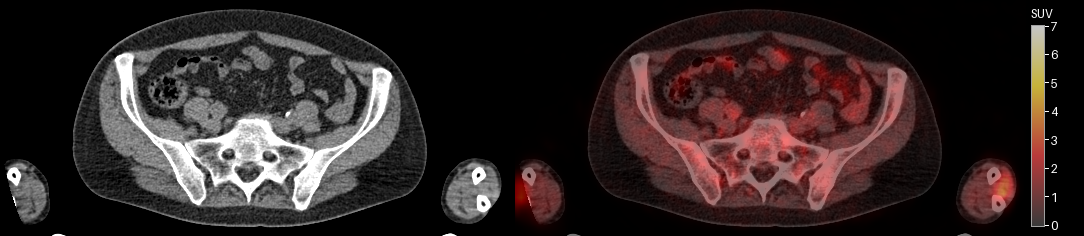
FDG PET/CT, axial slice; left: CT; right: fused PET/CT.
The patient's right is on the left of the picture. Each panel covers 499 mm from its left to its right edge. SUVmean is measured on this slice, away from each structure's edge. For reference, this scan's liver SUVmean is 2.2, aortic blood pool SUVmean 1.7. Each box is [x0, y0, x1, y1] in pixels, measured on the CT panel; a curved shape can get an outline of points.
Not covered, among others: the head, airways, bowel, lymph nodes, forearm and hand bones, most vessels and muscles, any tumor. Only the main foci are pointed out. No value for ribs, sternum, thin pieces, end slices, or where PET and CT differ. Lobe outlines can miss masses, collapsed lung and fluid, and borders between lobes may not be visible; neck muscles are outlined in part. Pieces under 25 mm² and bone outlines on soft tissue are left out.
Pelvis.
[{"structure": "left iliac artery", "location": "[286, 112, 293, 120]"}, {"structure": "right iliac artery", "location": "[211, 102, 225, 117]"}, {"structure": "left iliac vein", "location": "[272, 118, 293, 134]"}, {"structure": "right iliac vein", "location": "[203, 118, 220, 131]"}, {"structure": "left deep back muscles", "location": "[255, 187, 287, 209]", "uptake": "SUVmean 0.7"}, {"structure": "right deep back muscles", "location": "[211, 185, 242, 206]", "uptake": "SUVmean 0.8"}, {"structure": "left gluteus maximus", "location": "[318, 173, 356, 198]", "uptake": "SUVmean 0.6"}, {"structure": "right gluteus maximus", "location": "[129, 165, 182, 198]", "uptake": "SUVmean 0.6"}, {"structure": "left gluteus medius", "location": "outline 392,99 396,99 399,115 396,132 384,151 367,163 328,177 331,165 380,123", "uptake": "SUVmean 0.8"}, {"structure": "right gluteus medius", "location": "outline 104,96 113,101 126,123 166,159 170,171 147,166 112,146 100,121 100,102", "uptake": "SUVmean 0.9"}, {"structure": "right gluteus minimus", "location": "[114, 75, 119, 103]"}, {"structure": "left iliacus", "location": "outline 366,99 367,115 357,131 328,146 315,144 317,136 341,125 353,124", "uptake": "SUVmean 0.9"}, {"structure": "left psoas", "location": "[292, 101, 319, 131]", "uptake": "SUVmean 1.0"}, {"structure": "right iliacus", "location": "outline 137,101 149,115 177,122 187,130 187,134 182,138 158,134 141,117", "uptake": "SUVmean 0.9"}, {"structure": "right psoas", "location": "[183, 98, 211, 123]", "uptake": "SUVmean 1.2"}, {"structure": "left ilium", "location": "outline 374,67 385,68 391,75 387,101 379,120 327,165 307,208 295,208 292,200 295,176 308,166 315,152 347,141 365,121 371,103", "uptake": "SUVmean 1.4"}, {"structure": "right ilium", "location": "outline 123,53 133,53 134,103 143,123 160,138 180,142 202,173 205,198 199,204 194,203 178,183 174,168 163,150 124,109 120,73 115,63 115,58", "uptake": "SUVmean 1.4"}, {"structure": "sacrum", "location": "[186, 118, 313, 200]", "uptake": "SUVmean 1.4"}]